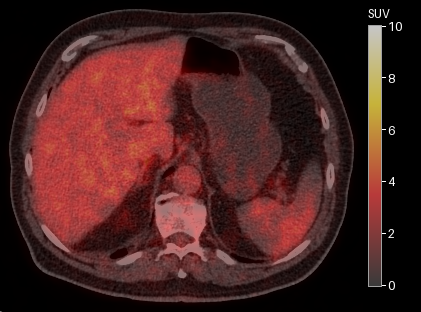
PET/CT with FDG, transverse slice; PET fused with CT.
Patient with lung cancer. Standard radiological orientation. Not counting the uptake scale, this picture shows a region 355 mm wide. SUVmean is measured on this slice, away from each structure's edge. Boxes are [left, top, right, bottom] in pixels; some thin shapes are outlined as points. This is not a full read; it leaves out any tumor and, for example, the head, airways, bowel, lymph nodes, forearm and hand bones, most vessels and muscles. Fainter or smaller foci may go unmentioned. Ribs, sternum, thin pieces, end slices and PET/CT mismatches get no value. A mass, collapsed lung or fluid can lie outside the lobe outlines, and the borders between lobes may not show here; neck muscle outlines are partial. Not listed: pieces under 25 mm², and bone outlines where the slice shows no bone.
The slice passes through the abdomen.
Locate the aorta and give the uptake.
At [172, 165, 200, 193]; SUVmean about 2.7.
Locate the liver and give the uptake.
At [33, 34, 186, 242]; SUVmean about 3.3.
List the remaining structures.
Right adrenal gland: [133, 163, 145, 189]
Stomach: [181, 34, 280, 198]; SUVmean about 0.9
Left ribs: [321, 108, 328, 127] and [327, 163, 332, 187] and [275, 239, 309, 263] and [216, 251, 235, 264]
Portal and splenic vein: [275, 187, 286, 201]
Spleen: [236, 163, 322, 255]; SUVmean about 2.3
Vertebrae (parts of three levels): [164, 193, 177, 198] and [156, 206, 205, 239] and [158, 242, 205, 259] and [180, 270, 185, 276]; SUVmean about 2.4
Inferior vena cava: [140, 147, 157, 158]
Right lower lobe: [113, 250, 126, 256]
Right ribs: [36, 94, 46, 115] and [26, 153, 31, 173] and [41, 225, 68, 250] and [116, 252, 142, 264]
Left deep back muscles: [186, 256, 245, 283]; SUVmean about 1.0
Right deep back muscles: [116, 256, 175, 278]; SUVmean about 1.2